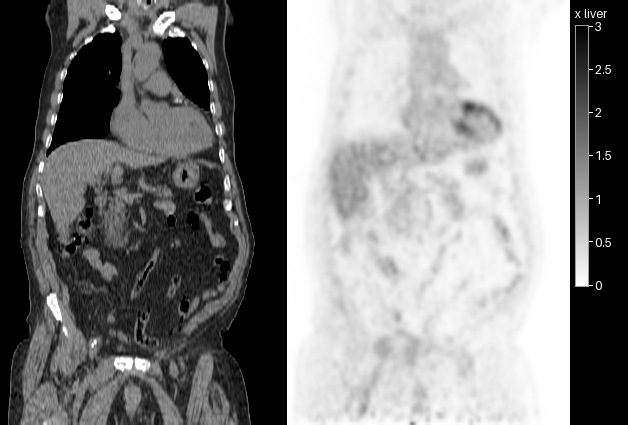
[18F]FDG PET/CT, coronal reformat; left: CT; right: PET, darker meaning more uptake.
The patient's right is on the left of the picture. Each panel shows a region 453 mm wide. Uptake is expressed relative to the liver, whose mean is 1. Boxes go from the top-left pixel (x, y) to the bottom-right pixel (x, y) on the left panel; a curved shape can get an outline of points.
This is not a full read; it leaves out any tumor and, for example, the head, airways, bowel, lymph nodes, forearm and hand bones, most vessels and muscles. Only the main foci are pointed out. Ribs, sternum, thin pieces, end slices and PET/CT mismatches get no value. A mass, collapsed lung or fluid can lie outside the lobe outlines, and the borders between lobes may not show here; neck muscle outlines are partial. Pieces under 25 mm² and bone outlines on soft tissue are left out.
The plane lies in the front part of the trunk.
Liver (42, 141) to (162, 236): here 1.0 times the whole liver's mean. Right lower lobe: outline (64, 134) (87, 134) (87, 136) (80, 136) (79, 140) (65, 140) (64, 143) (59, 143) (58, 146) (55, 146) (54, 149) (50, 149) (48, 152) (53, 137) (63, 137). The right middle lobe is at (54, 91) to (118, 136), mean uptake 0.2 times the liver's. The left upper lobe is at (163, 37) to (210, 108), mean uptake 0.2 times the liver's. Right upper lobe (63, 31) to (120, 93): mean uptake 0.2 times the liver's. Pancreas (101, 197) to (126, 240) and (151, 184) to (171, 199): mean uptake 0.7 times the liver's. Stomach (173, 162) to (198, 186): mean uptake 0.6 times the liver's. Left thyroid lobe at (147, 9) to (151, 15). The right thyroid lobe is at (137, 9) to (146, 15). Myocardium (161, 106) to (212, 152): mean uptake 1.2 times the liver's. The right atrium is at (112, 103) to (153, 149), mean uptake 0.7 times the liver's. The left ventricle is at (181, 116) to (207, 146) and (162, 112) to (171, 124), mean uptake 0.8 times the liver's. The right ventricle is at (146, 128) to (186, 155), mean uptake 0.7 times the liver's. Aorta, (134, 44) to (161, 80) and (140, 91) to (161, 118), mean uptake 0.8 times the liver's. The left femoral artery is at (181, 359) to (183, 365). Right external iliac or femoral artery: (88, 337) to (98, 346). The left femoral vein is at (170, 362) to (176, 374). Right external iliac or femoral vein at (89, 347) to (97, 361). Portal and splenic vein: (114, 191) to (142, 202) and (105, 169) to (110, 174). Pulmonary artery (144, 72) to (170, 96): mean uptake 0.7 times the liver's. The right iliopsoas is at (59, 312) to (86, 374), mean uptake 0.5 times the liver's. Left pubic bone near the pubic tubercle: (135, 359) to (149, 371). The right ilium is at (47, 294) to (60, 321), mean uptake 0.7 times the liver's. The right pubic bone is at (115, 356) to (131, 371), mean uptake 0.8 times the liver's. Left clavicle, (154, 12) to (174, 33), mean uptake 0.5 times the liver's. The right clavicle is at (106, 6) to (120, 21). The right ribs are at (102, 25) to (114, 33) and (86, 37) to (91, 43) and (70, 53) to (75, 58) and (61, 69) to (66, 77) and (58, 94) to (62, 102) and (51, 116) to (56, 124) and (46, 137) to (51, 146) and (39, 162) to (43, 171) and (37, 184) to (41, 196) and (38, 206) to (40, 211). The left ribs are at (173, 28) to (185, 36) and (192, 44) to (196, 49) and (203, 59) to (207, 68) and (208, 81) to (212, 90) and (211, 103) to (214, 111) and (216, 125) to (221, 133) and (219, 150) to (223, 161) and (224, 175) to (229, 190).